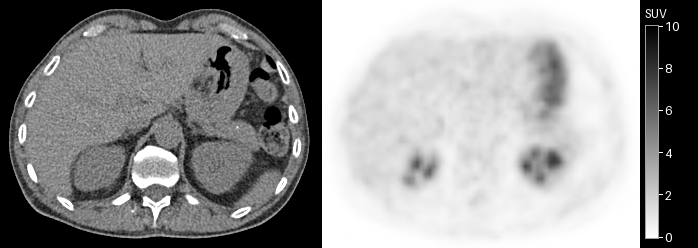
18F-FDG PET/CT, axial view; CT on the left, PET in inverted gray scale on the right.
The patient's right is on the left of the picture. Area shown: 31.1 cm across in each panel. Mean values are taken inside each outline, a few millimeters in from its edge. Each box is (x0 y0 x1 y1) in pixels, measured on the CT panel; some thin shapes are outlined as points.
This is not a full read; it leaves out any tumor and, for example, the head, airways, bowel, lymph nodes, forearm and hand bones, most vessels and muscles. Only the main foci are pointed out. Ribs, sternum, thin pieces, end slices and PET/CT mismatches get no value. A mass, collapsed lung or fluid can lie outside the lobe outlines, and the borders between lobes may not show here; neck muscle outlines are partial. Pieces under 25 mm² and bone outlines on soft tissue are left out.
Abdominal level.
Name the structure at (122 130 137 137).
Right adrenal gland.
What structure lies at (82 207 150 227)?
Right deep back muscles, SUVmean 0.5.
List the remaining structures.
Left adrenal gland: (188 124 204 133)
Liver: (27 31 226 195); SUVmean 1.5
Right ribs: (45 56 60 73) and (25 91 35 106) and (19 124 24 141) and (27 164 35 180) and (113 194 128 204) and (57 196 72 209)
Left ribs: (276 62 287 83) and (290 105 297 121) and (293 139 300 155) and (276 178 286 192) and (188 196 198 203) and (233 207 250 217)
Pancreas: outline 190,90 197,91 207,102 216,125 227,121 249,125 254,131 255,143 244,133 228,135 205,129 188,113 185,94; SUVmean 1.7
Aorta: (154 121 181 146); SUVmean 1.1
Inferior vena cava: (127 113 150 129); SUVmean 1.1
Spleen: (241 171 280 204)
Left deep back muscles: (161 204 227 229); SUVmean 0.5
Left kidney: (191 142 252 193); SUVmean 4.1
Vertebrae (parts of two levels): (134 147 175 161) and (133 176 177 187) and (144 196 169 221)
Stomach: (198 44 247 124); SUVmean 4.5
Right kidney: (74 145 124 190); SUVmean 3.3
On PET there is increased uptake at (199 148 240 182), in or next to the left kidney (peak SUV 7.7 in this picture). Increased uptake in or close to the right kidney lies at (84 177 90 183) and (89 156 113 177); highest among them: peak SUV 6.5 in this picture.